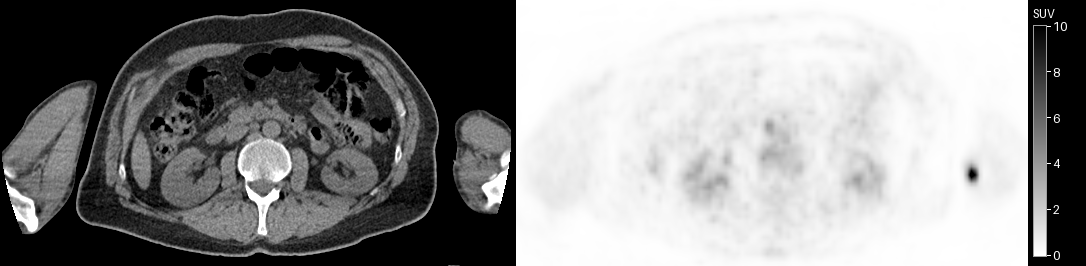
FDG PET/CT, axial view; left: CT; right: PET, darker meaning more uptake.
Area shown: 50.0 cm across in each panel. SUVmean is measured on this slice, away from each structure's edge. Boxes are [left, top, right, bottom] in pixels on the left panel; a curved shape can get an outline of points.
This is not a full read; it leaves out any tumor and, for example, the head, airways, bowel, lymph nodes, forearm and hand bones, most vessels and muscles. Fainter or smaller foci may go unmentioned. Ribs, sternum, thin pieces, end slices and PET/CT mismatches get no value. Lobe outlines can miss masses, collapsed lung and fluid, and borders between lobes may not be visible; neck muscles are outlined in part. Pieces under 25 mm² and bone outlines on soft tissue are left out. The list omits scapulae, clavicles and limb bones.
Abdomen.
Left kidney, [321, 149, 377, 193], SUVmean about 2.0. Right kidney, [161, 148, 219, 205], SUVmean about 2.4. Liver: [131, 132, 150, 188]. Aorta, [263, 120, 280, 136], SUVmean about 1.7. Inferior vena cava at [226, 125, 247, 141]. Left deep back muscles, [269, 198, 342, 238], SUVmean about 0.8. Right deep back muscles [188, 200, 256, 239]: SUVmean about 0.8. Left psoas, [292, 149, 307, 187], SUVmean about 0.7. Right psoas [220, 152, 234, 185]: SUVmean about 0.7. Vertebra, [238, 138, 291, 181] and outline 246,186 261,198 274,189 277,191 276,199 268,205 265,212 263,234 258,233 260,214 257,203 249,197, SUVmean about 2.1. The right rib is at [120, 165, 125, 176]. Left rib at [395, 146, 400, 161].
There is a focus of increased uptake at the level of the abdomen, 19 cm left of the midline (peak over SUV 10, where the scale ends), at [451, 166, 461, 181].